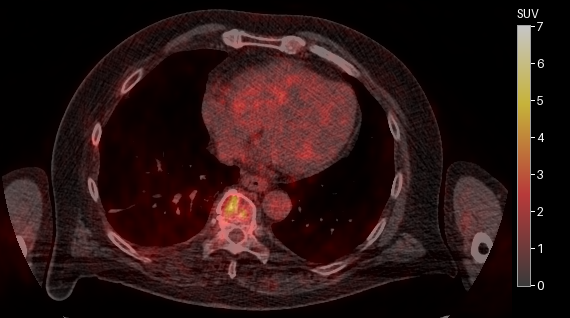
[18F]FDG PET/CT, axial view; PET fused with CT.
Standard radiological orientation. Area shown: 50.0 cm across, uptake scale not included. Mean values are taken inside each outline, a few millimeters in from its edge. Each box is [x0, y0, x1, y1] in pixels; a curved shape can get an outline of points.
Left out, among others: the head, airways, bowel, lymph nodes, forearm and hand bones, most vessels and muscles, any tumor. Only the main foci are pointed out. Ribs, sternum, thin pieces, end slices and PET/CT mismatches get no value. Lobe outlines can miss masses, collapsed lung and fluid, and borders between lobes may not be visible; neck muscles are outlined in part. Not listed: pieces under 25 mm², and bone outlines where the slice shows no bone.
Chest.
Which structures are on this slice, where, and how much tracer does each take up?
Left lower lobe, [272, 162, 393, 261], SUVmean 0.3. The right lower lobe is at [98, 104, 237, 245], SUVmean 0.5. The right middle lobe is at [126, 50, 225, 133], SUVmean 0.2. Left upper lobe [343, 77, 393, 166]: SUVmean 0.2. Myocardium outline 324,81 339,82 353,91 356,97 353,130 330,163 314,172 291,172 283,162 307,161 335,140 348,116 348,96 337,89 321,90 293,115 275,124 267,136 264,121 298,91: SUVmean 1.1. Left atrium at [251, 137, 282, 163]. Right atrium, [200, 85, 260, 156], SUVmean 1.2. Left ventricle, [268, 90, 348, 161], SUVmean 1.3. The right ventricle is at [234, 60, 323, 123], SUVmean 1.5. Aorta [263, 190, 291, 220]: SUVmean 1.6. Inferior vena cava: [217, 145, 237, 163]. Left deep back muscles [240, 258, 299, 290]: SUVmean 0.5. Right deep back muscles [169, 253, 225, 280]: SUVmean 0.7. The left humerus is at [471, 232, 492, 262], SUVmean 0.4. Sternum at [238, 32, 283, 50]. Vertebrae (parts of two levels) [202, 190, 269, 263] and [229, 261, 235, 277]: SUVmean 1.9 outside the focus. Right ribs at [121, 70, 140, 93] and [92, 124, 100, 146] and [89, 179, 97, 201] and [109, 233, 150, 261]. The left ribs are at [329, 53, 359, 76] and [389, 116, 399, 140] and [391, 173, 400, 198] and [363, 219, 384, 249] and [311, 262, 345, 273].
Focal uptake in the spine, at [228, 197, 235, 211]: peak SUV 4.4 in this picture.